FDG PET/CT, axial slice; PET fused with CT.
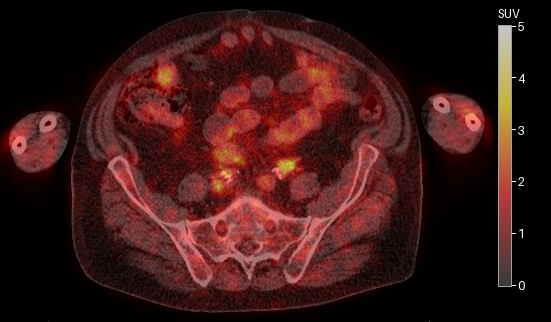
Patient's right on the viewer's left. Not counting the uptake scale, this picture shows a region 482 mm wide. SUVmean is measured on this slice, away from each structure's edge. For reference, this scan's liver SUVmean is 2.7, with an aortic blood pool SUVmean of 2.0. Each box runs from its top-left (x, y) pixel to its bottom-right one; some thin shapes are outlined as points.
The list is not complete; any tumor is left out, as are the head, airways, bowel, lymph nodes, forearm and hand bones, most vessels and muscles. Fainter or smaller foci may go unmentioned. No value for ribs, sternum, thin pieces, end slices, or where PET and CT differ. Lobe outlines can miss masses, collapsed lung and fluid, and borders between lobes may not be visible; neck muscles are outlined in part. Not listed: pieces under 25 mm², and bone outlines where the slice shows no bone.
Pelvis.
Left iliac artery: (272, 160) to (293, 178). Right iliac artery: (215, 170) to (237, 178). The left iliac vein is at (257, 176) to (277, 190). The right iliac vein is at (211, 179) to (222, 192). Left deep back muscles, (255, 267) to (282, 289), SUVmean 0.8. Right deep back muscles, (215, 264) to (243, 289), SUVmean 1.1. Left gluteus maximus, (306, 245) to (368, 284), SUVmean 0.9. The right gluteus maximus is at (126, 253) to (190, 290), SUVmean 0.6. The left gluteus medius is at outline (378, 167) (388, 171) (394, 184) (393, 203) (382, 223) (373, 232) (364, 233) (333, 252) (318, 255) (318, 248) (328, 231) (371, 193), SUVmean 1.1. Right gluteus medius outline (104, 185) (111, 185) (130, 210) (166, 237) (179, 253) (179, 260) (169, 261) (147, 252) (127, 243) (110, 229) (101, 210): SUVmean 0.8. Right gluteus minimus at (121, 191) to (136, 209). The left iliacus is at outline (352, 151) (357, 156) (357, 170) (350, 192) (327, 212) (315, 215) (309, 210) (309, 205) (337, 178), SUVmean 0.9. The left psoas is at (291, 174) to (319, 198), SUVmean 1.0. Right iliacus, outline (135, 173) (142, 176) (150, 190) (176, 200) (185, 210) (185, 215) (179, 219) (167, 219) (155, 212) (144, 201) (135, 183), SUVmean 0.8. Right psoas, (178, 174) to (206, 201), SUVmean 0.9. The left ilium is at outline (361, 144) (371, 145) (377, 151) (362, 190) (353, 203) (325, 228) (302, 275) (294, 283) (289, 283) (284, 268) (309, 230) (312, 219) (333, 213) (351, 192) (357, 176) (358, 147), SUVmean 1.2. Right ilium outline (120, 154) (128, 162) (143, 201) (167, 222) (176, 224) (183, 220) (188, 240) (211, 270) (210, 281) (205, 286) (194, 280) (171, 236) (127, 195) (115, 178) (109, 162): SUVmean 1.3. Sacrum (186, 196) to (310, 278): SUVmean 1.3.